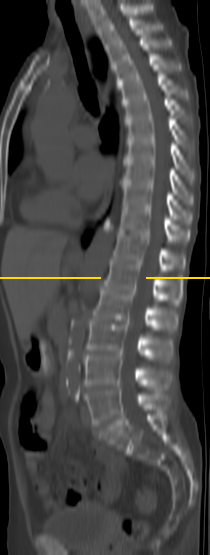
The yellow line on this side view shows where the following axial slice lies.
The line crosses the L1 vertebral body.
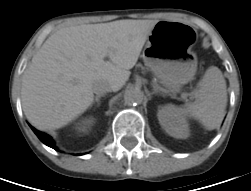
Axial CT, soft-tissue window.
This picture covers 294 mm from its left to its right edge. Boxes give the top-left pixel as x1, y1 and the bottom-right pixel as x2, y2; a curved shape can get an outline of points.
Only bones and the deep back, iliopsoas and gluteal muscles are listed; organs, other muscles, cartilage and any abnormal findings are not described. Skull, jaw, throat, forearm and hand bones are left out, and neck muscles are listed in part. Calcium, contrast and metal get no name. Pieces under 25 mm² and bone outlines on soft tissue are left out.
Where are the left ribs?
At x1=225 y1=61 x2=231 y2=71 and x1=231 y1=92 x2=234 y2=104 and x1=210 y1=135 x2=220 y2=145 and x1=174 y1=154 x2=188 y2=157.
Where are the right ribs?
At x1=19 y1=62 x2=25 y2=72 and x1=17 y1=99 x2=20 y2=115 and x1=42 y1=144 x2=56 y2=154 and x1=79 y1=155 x2=90 y2=158.
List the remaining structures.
L1 vertebra: x1=103 y1=110 x2=163 y2=158
Right deep back muscles: x1=64 y1=156 x2=125 y2=174
Left deep back muscles: x1=134 y1=154 x2=193 y2=176